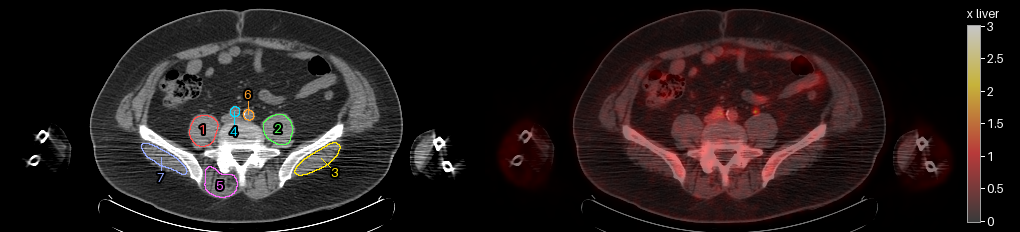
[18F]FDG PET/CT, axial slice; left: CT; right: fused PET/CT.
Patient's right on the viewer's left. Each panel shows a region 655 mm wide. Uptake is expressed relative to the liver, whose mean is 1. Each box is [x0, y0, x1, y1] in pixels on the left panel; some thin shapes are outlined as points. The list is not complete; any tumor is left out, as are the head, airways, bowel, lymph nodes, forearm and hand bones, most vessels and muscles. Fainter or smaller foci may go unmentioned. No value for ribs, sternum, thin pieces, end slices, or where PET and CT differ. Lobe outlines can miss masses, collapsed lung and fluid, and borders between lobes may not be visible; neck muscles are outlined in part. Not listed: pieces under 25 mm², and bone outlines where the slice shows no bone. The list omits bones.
Lower abdomen, at the iliac crests.
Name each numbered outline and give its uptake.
1: right psoas muscle, about 0.4 x liver
2: left psoas muscle, about 0.3 x liver
3: left gluteus medius, about 0.2 x liver
4: right common iliac artery
5: right paraspinal muscles, about 0.4 x liver
6: left common iliac artery
7: right gluteus medius, about 0.3 x liver
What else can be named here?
Left common iliac vein: [233, 117, 239, 120]
Right common iliac vein: [222, 115, 230, 121]
Left paraspinal muscles: [248, 169, 276, 197]; about 0.3 x liver